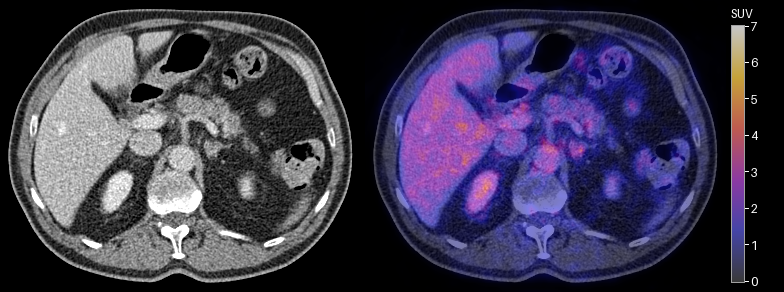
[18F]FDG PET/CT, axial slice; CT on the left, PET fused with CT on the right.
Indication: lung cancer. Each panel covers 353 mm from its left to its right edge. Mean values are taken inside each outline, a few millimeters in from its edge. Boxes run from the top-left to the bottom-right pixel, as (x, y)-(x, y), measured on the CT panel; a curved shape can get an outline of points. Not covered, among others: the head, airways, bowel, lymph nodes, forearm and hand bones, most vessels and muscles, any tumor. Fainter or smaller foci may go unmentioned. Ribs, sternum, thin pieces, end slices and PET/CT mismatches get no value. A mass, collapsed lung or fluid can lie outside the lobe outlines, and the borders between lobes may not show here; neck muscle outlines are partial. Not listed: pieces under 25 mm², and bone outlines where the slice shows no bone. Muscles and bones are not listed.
The slice passes through the abdomen.
| Structure | Location | Uptake |
|---|---|---|
| left adrenal | (204, 141)-(229, 157) | - |
| left kidney | (239, 176)-(254, 198) | - |
| right kidney | (102, 170)-(132, 212) | mean SUV 3.1 |
| liver | (34, 34)-(135, 226) and (138, 31)-(170, 55) | mean SUV 2.6 |
| pancreas | (175, 94)-(243, 137) and (244, 139)-(255, 152) | mean SUV 1.9 |
| spleen | (284, 198)-(307, 226) | - |
| stomach with its contents | (142, 30)-(214, 93) | mean SUV 0.4 |
| aorta | (168, 145)-(194, 170) | mean SUV 2.5 |
| IVC | (130, 131)-(161, 155) | mean SUV 2.0 |
| portal or splenic vein | (131, 113)-(166, 129) and (204, 119)-(218, 135) | mean SUV 2.3 |